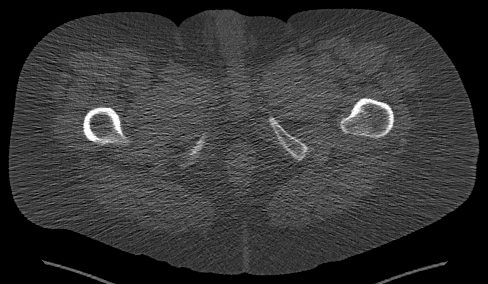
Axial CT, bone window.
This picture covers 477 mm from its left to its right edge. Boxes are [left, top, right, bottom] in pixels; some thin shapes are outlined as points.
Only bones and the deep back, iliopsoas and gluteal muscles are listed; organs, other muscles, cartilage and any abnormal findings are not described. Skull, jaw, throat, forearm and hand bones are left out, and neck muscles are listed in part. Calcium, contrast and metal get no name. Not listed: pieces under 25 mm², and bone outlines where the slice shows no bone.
Pelvic level.
Anatomy:
Left inferior pubic (ischiopubic) ramus and ischium: outline 270,116 308,147 308,154 303,159 294,158 279,144 269,125
Right ischium: [188, 134, 206, 162]
Left femur: [340, 97, 394, 138]
Right femur: [82, 106, 130, 145]
Left gluteus maximus: [271, 153, 396, 226]
Right gluteus maximus: [86, 164, 210, 229]